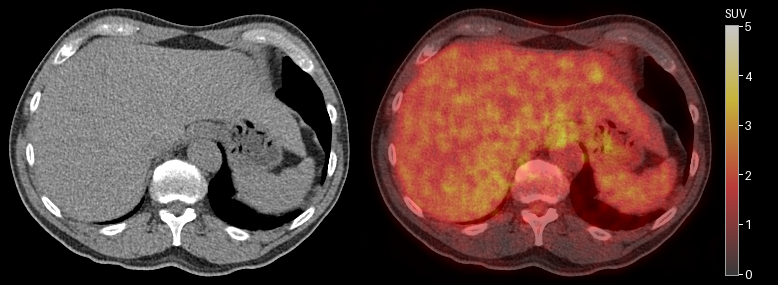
18F-FDG PET/CT, axial view; CT on the left, PET fused with CT on the right.
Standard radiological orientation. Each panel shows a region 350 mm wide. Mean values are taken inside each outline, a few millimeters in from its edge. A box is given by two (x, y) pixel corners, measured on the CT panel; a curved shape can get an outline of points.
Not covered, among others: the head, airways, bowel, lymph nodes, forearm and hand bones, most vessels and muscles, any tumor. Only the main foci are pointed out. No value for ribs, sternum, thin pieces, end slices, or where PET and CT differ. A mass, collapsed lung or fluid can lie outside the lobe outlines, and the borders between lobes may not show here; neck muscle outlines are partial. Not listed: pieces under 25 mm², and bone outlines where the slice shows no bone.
Lower chest and upper abdomen.
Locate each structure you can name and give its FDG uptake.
Outlined structures:
Liver: (34, 38)-(302, 220); mean SUV 2.2
Lower lobe of the left lung: outline (286, 85) (310, 88) (322, 99) (330, 124) (328, 158) (314, 125) (278, 94)
Upper lobe of the left lung: (283, 58)-(321, 97)
Spleen: (232, 158)-(314, 211); mean SUV 2.2, similar to the liver
Stomach with its contents: (215, 107)-(285, 171); mean SUV 2.0, similar to the liver
Aorta: (188, 139)-(222, 172); mean SUV 1.8, below the liver
IVC: (149, 139)-(168, 155); mean SUV 2.1, similar to the liver
Left paraspinal muscles: (183, 222)-(250, 260); mean SUV 0.7
Right paraspinal muscles: (101, 221)-(170, 254); mean SUV 0.6
Vertebrae (parts of two levels): (154, 161)-(199, 180) and (163, 196)-(191, 201) and (161, 213)-(194, 244)
Right ribs: (55, 47)-(73, 61) and (31, 92)-(40, 109) and (26, 144)-(33, 163) and (41, 196)-(59, 215) and (100, 224)-(124, 234)
Left ribs: (328, 104)-(334, 121) and (328, 152)-(336, 174) and (291, 207)-(314, 228) and (226, 227)-(248, 240)